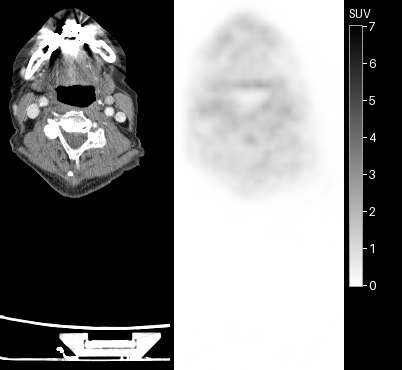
FDG PET/CT, transverse slice; CT on the left, PET in inverted gray scale on the right.
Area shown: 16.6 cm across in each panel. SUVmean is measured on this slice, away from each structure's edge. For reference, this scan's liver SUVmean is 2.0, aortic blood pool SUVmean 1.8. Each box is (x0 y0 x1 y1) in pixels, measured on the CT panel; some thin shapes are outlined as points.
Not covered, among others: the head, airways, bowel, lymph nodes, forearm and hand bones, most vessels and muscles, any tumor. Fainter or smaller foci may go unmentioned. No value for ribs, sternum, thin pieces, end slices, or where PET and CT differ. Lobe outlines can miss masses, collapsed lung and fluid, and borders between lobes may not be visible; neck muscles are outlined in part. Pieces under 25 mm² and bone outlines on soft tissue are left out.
Level of the middle cervical spine.
| Structure | Location |
|---|---|
| left deep back muscles (part) | (83 159 97 173) |
| cervical vertebrae (parts of two levels) | (53 111 88 130) and outline 89,121 89,130 93,133 103,130 105,144 84,150 77,163 74,157 67,162 66,155 69,154 55,137 55,128 51,128 52,136 47,135 46,124 54,124 66,144 75,151 89,140 88,132 78,130 83,130 and (67 165 73 174) |